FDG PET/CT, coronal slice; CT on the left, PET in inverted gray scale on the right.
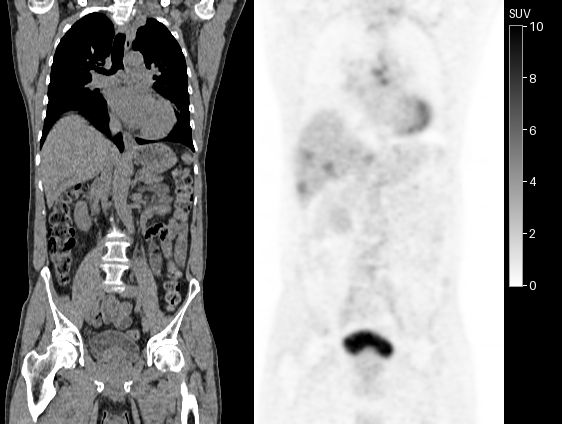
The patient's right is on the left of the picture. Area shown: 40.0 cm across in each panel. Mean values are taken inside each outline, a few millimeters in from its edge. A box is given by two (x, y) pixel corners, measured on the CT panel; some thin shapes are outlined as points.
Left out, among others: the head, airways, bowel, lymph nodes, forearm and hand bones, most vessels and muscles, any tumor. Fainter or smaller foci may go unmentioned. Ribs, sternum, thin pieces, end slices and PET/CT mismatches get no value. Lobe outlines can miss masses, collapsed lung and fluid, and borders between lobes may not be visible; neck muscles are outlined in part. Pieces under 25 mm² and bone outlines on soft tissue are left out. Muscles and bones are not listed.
The plane lies in the middle of the trunk.
Left adrenal gland at (134, 174)-(137, 183). Right kidney (74, 201)-(89, 230): SUVmean 1.9, similar to the liver. The liver is at (40, 114)-(108, 207) and (111, 146)-(118, 155), SUVmean 2.2. The left lower lobe is at (163, 133)-(193, 149) and (136, 139)-(151, 143). Right lower lobe, (40, 94)-(107, 145) and (114, 135)-(122, 149), SUVmean 0.6, well below the liver. Right middle lobe, (48, 81)-(97, 97), SUVmean 0.5, well below the liver. Left upper lobe, (133, 19)-(190, 136), SUVmean 0.5, well below the liver. The right upper lobe is at (50, 13)-(112, 82), SUVmean 0.4, well below the liver. The pancreas is at (139, 169)-(161, 183), SUVmean 1.7, below the liver. The spleen is at (182, 154)-(192, 162). Stomach, (132, 143)-(176, 172), SUVmean 1.5, below the liver. Myocardium outline (154, 98) (168, 101) (176, 114) (176, 123) (173, 128) (168, 134) (159, 138) (149, 138) (139, 132) (139, 128) (142, 126) (148, 129) (160, 129) (168, 119) (163, 107) (151, 102): SUVmean 3.9, above the liver. The left atrium is at (108, 86)-(150, 125), SUVmean 1.7, below the liver. Left ventricle (142, 103)-(167, 128): SUVmean 2.5, similar to the liver. Aorta (113, 161)-(134, 234) and (125, 53)-(141, 65): SUVmean 1.8, below the liver. The left iliac or femoral artery is at (128, 285)-(135, 294). Right iliac or femoral artery at (89, 300)-(97, 307). The left iliac or femoral vein is at (118, 287)-(130, 295) and (142, 317)-(148, 331). Right iliac or femoral vein: outline (101, 274) (103, 277) (100, 283) (99, 294) (94, 301) (90, 301) (88, 304) (91, 307) (89, 308) (89, 320) (87, 322) (84, 318) (84, 313). The inferior vena cava is at (99, 139)-(114, 215) and (109, 116)-(121, 136), SUVmean 1.8, below the liver. Pulmonary artery (95, 77)-(116, 85) and (132, 68)-(144, 80): SUVmean 1.8, below the liver.
There is a focus of increased uptake in the chest, left of the midline, next to the pulmonary artery (peak SUV 4.8 in this picture), at (118, 66)-(131, 80). Focal uptake in the lower neck, left of the midline, at (134, 9)-(141, 12): peak SUV 3.3 in this picture.
Further areas of uptake in the abdomen or pelvis: (89, 330)-(138, 357), (70, 163)-(77, 170) and (46, 186)-(49, 190); brightest of these: peak above SUV 10, the top of the scale.